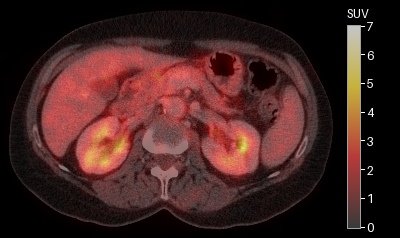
[18F]FDG PET/CT, axial view; fused image.
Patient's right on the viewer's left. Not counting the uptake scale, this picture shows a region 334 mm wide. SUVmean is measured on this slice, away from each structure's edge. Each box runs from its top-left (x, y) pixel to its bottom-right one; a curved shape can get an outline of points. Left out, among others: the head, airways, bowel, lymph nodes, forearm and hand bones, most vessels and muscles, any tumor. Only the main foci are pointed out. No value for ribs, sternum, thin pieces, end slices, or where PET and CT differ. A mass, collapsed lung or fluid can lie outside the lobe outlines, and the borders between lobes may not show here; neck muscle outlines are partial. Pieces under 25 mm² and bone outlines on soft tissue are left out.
The slice passes through the abdomen.
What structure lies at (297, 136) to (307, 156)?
Left rib.
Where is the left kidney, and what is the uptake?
At (201, 120) to (259, 173); SUVmean 2.5, above the liver.
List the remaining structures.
Right psoas: (129, 136) to (142, 161)
Aorta: (163, 97) to (184, 116); SUVmean 1.6, below the liver
Vertebra: (143, 134) to (185, 153) and (151, 168) to (176, 198)
Right deep back muscles: (95, 174) to (157, 205); SUVmean 0.6
Left psoas: (189, 137) to (202, 164)
Pancreas: outline (181, 65) (193, 66) (204, 74) (230, 110) (226, 112) (211, 107) (201, 88) (180, 76) (171, 79) (176, 88) (174, 92) (163, 93) (140, 104) (134, 101) (140, 80) (162, 76); SUVmean 2.1, similar to the liver
Inferior vena cava: (135, 103) to (154, 116)
Left deep back muscles: (171, 174) to (230, 209); SUVmean 0.6
Gallbladder: (91, 77) to (117, 99); SUVmean 1.9, similar to the liver
Right rib: (32, 125) to (39, 145)
Spleen: (262, 86) to (304, 165); SUVmean 1.5, below the liver
Portal and splenic vein: (172, 77) to (194, 88)
Liver: outline (128, 46) (174, 57) (176, 61) (157, 70) (126, 67) (92, 82) (90, 87) (105, 99) (104, 108) (82, 126) (63, 155) (55, 155) (41, 128) (41, 111) (54, 80) (66, 66) (92, 51); SUVmean 2.0
Right kidney: (75, 116) to (127, 173); SUVmean 3.1, above the liver
Stomach: (206, 51) to (242, 93); SUVmean 1.3, below the liver
On PET there is increased uptake at (239, 137) to (246, 152), in or next to the left kidney (peak SUV 5.3 in this picture). On PET there is increased uptake at (101, 159) to (107, 163) and (116, 143) to (121, 150), in or next to the right kidney (highest among them: peak SUV 4.5 in this picture).